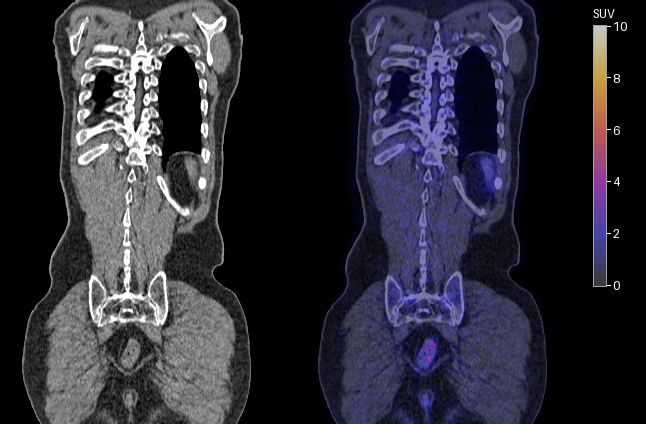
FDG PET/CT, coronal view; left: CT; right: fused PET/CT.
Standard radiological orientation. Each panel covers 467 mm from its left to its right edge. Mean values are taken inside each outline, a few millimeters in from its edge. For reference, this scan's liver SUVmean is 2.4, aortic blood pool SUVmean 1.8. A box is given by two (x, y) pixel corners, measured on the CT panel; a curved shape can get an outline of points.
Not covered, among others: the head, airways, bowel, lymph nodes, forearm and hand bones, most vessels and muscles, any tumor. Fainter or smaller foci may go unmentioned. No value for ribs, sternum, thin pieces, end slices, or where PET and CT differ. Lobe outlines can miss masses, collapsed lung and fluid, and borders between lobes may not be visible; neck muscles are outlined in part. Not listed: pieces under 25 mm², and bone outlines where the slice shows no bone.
The plane lies in the back part of the trunk.
Left lower lobe (159, 47)-(201, 158): SUVmean 0.5, well below the liver. Right lower lobe: (92, 71)-(113, 112). Spleen at (185, 158)-(197, 187). Left deep back muscles (131, 173)-(172, 290) and (145, 17)-(164, 46): SUVmean 0.8. The right deep back muscles are at (78, 152)-(126, 294) and (118, 23)-(137, 50), SUVmean 0.8. The left gluteus maximus is at (160, 281)-(231, 423), SUVmean 0.7. Right gluteus maximus (48, 281)-(101, 423): SUVmean 0.7. Left ilium, (148, 270)-(167, 324), SUVmean 1.4. Right ilium, (88, 274)-(104, 320), SUVmean 1.4. Sacrum (98, 280)-(158, 325): SUVmean 1.2. Left scapula, outline (195, 17) (205, 24) (212, 24) (221, 17) (225, 19) (222, 29) (216, 31) (209, 39) (211, 65) (208, 65) (207, 61) (207, 39), SUVmean 0.9. Right scapula: (70, 23)-(84, 53). The vertebrae (parts of 16 levels) are at (138, 21)-(142, 31) and (138, 32)-(143, 42) and (155, 36)-(162, 42) and (135, 43)-(146, 52) and (119, 47)-(157, 63) and (142, 60)-(152, 72) and (123, 62)-(136, 74) and (125, 75)-(134, 87) and (144, 79)-(148, 89) and (125, 90)-(134, 104) and (143, 94)-(148, 104) and (121, 105)-(134, 125) and (141, 109)-(148, 121) and (115, 124)-(148, 145) and (114, 143)-(122, 151) and (125, 146)-(150, 166) and (119, 165)-(122, 168) and (143, 165)-(147, 173) and (127, 169)-(136, 183) and (126, 188)-(131, 203) and (124, 208)-(129, 224) and (123, 229)-(129, 245) and (123, 250)-(129, 264) and (124, 266)-(129, 277), SUVmean 1.5. The right ribs are at (92, 45)-(117, 52) and (85, 58)-(122, 68) and (115, 73)-(125, 82) and (80, 75)-(92, 85) and (114, 90)-(125, 97) and (78, 92)-(89, 104) and (109, 103)-(122, 112) and (77, 111)-(87, 125) and outline (107, 120) (114, 120) (116, 122) (115, 127) (95, 132) (78, 145) (76, 135) (79, 131) (83, 129) (91, 131) and (77, 143)-(108, 164). Left ribs: (169, 34)-(189, 38) and (158, 45)-(170, 53) and (186, 45)-(199, 55) and (154, 58)-(160, 68) and (196, 62)-(204, 74) and (150, 75)-(157, 85) and (199, 81)-(206, 93) and (150, 90)-(156, 100) and (201, 99)-(207, 115) and (150, 107)-(157, 115) and (201, 124)-(207, 138) and (151, 124)-(158, 132) and (152, 144)-(160, 155) and (202, 150)-(209, 162) and outline (157, 174) (163, 180) (162, 183) (164, 184) (165, 194) (169, 200) (179, 206) (182, 210) (188, 210) (188, 215) (182, 215) (179, 211) (177, 211) (177, 208) (169, 202) (157, 181) and (199, 178)-(205, 188).